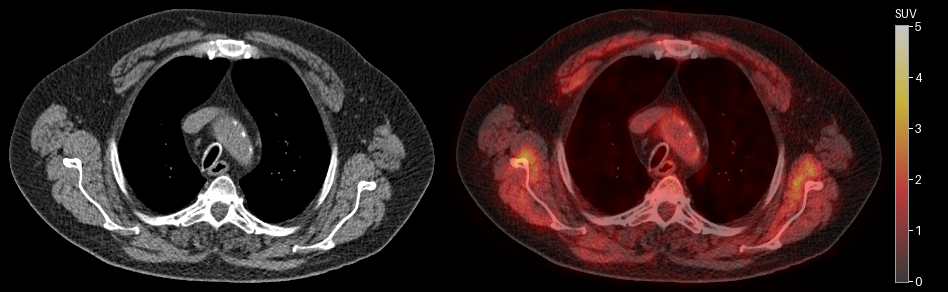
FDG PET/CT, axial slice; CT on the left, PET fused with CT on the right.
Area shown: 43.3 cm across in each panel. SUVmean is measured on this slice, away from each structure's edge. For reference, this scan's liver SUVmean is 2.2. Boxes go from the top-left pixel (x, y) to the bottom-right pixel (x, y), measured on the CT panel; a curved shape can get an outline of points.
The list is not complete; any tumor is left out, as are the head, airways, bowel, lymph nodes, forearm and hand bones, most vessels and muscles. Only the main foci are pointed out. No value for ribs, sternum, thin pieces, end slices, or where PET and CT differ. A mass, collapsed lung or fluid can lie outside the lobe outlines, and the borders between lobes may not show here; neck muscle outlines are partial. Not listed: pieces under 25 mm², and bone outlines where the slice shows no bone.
The slice passes through the chest.
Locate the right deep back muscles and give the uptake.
At (170, 223) to (211, 251); SUVmean about 0.8.
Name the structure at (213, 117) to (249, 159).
Aorta, SUVmean about 1.5, below the liver.
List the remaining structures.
Vertebrae (parts of two levels): (204, 177) to (237, 202) and outline (210, 201) (209, 212) (217, 223) (225, 218) (232, 206) (236, 215) (244, 219) (252, 231) (248, 233) (228, 220) (217, 226) (207, 220) (182, 224); SUVmean about 1.7
Left ribs: (317, 149) to (336, 206) and outline (239, 198) (243, 208) (263, 223) (283, 229) (294, 229) (286, 234) (255, 232) (235, 206)
Left deep back muscles: (221, 227) to (259, 254); SUVmean about 0.8
Left scapula: outline (361, 181) (372, 181) (375, 186) (360, 192) (355, 211) (333, 235) (333, 246) (294, 249) (296, 245) (306, 247) (319, 243) (332, 232) (353, 210) (358, 184)
Right upper lobe: (119, 58) to (228, 211); SUVmean about 0.4, well below the liver
Left lower lobe: (260, 214) to (282, 220)
Sternum: (211, 40) to (246, 58)
Left upper lobe: (233, 60) to (326, 219); SUVmean about 0.4, well below the liver
Right scapula: outline (66, 158) (76, 158) (80, 161) (81, 185) (107, 216) (121, 227) (137, 226) (138, 233) (130, 229) (104, 227) (104, 216) (80, 189) (79, 172) (64, 164)
Right ribs: (112, 143) to (126, 194) and outline (202, 194) (204, 203) (194, 212) (184, 216) (177, 225) (150, 223) (138, 214) (149, 218) (176, 214) (193, 205)